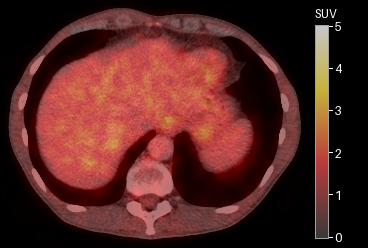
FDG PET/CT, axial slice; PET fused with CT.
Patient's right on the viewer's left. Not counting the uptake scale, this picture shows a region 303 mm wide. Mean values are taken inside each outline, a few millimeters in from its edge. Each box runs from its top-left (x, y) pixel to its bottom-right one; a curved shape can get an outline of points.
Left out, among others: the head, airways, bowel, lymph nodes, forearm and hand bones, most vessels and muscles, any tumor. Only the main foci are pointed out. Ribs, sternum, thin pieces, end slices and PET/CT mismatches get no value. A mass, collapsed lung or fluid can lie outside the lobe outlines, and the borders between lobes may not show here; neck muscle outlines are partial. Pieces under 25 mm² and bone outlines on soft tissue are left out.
Lower chest and upper abdomen.
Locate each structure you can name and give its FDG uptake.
The liver is at (36, 38) to (201, 188), mean SUV 1.9. Lower lobe of the left lung, outline (253, 61) (262, 61) (272, 72) (281, 103) (281, 123) (272, 160) (255, 188) (241, 199) (225, 205) (190, 202) (174, 183) (174, 140) (177, 135) (185, 135) (199, 168) (213, 177) (232, 175) (244, 166) (256, 146) (257, 130) (248, 107) (231, 86) (242, 79) (243, 70), mean SUV 0.3. The lower lobe of the right lung is at outline (69, 52) (81, 54) (65, 60) (53, 70) (33, 110) (36, 154) (54, 180) (80, 192) (102, 191) (116, 180) (131, 150) (153, 134) (125, 172) (121, 196) (110, 203) (82, 205) (60, 199) (49, 190) (29, 154) (25, 104) (34, 75) (49, 54), mean SUV 0.5. Middle lobe of the right lung: (51, 30) to (109, 54). Upper lobe of the left lung at (226, 38) to (261, 62). Spleen, (200, 120) to (250, 169), mean SUV 1.8. Stomach with its contents, (185, 86) to (236, 148), mean SUV 2.0. The heart muscle is at (208, 54) to (225, 73). Right ventricle: (185, 49) to (212, 66). Aorta, (148, 135) to (173, 159), mean SUV 1.6. IVC (125, 117) to (142, 134): mean SUV 1.6. The left paraspinal muscles are at (156, 209) to (215, 234), mean SUV 0.8. The right paraspinal muscles are at (93, 209) to (144, 234), mean SUV 0.8. Vertebrae (parts of two levels): outline (166, 172) (172, 180) (172, 186) (167, 193) (157, 194) (153, 191) (146, 191) (136, 194) (130, 190) (130, 184) (133, 187) (162, 186) (163, 181) (166, 180) and (128, 201) to (139, 206) and (157, 201) to (169, 208) and outline (128, 207) (141, 209) (142, 212) (148, 214) (159, 209) (160, 211) (169, 209) (169, 211) (153, 221) (153, 233) (148, 234) (146, 233) (148, 227) (145, 220) (131, 213). Right ribs: (31, 57) to (42, 73) and (19, 94) to (27, 108) and (22, 127) to (27, 143) and (33, 167) to (44, 190) and (66, 204) to (84, 211). Left ribs at (260, 55) to (276, 71) and (280, 94) to (287, 109) and (279, 127) to (284, 142) and (260, 164) to (272, 185) and (216, 206) to (238, 213).